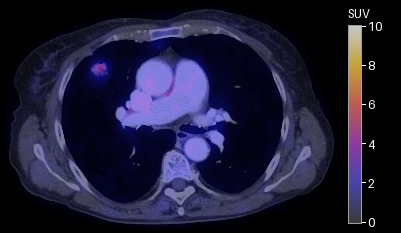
[18F]FDG PET/CT, axial view; PET fused with CT.
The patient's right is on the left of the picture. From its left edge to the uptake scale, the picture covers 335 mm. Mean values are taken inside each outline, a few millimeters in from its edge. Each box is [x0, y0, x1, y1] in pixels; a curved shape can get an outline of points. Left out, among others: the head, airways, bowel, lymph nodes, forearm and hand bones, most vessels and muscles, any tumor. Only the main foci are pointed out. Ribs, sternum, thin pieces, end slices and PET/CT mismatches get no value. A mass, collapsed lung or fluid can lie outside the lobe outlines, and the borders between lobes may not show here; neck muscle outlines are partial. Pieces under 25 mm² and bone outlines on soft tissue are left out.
Thoracic level.
Left lower lobe, [198, 144, 273, 192], SUVmean 0.6. Right lower lobe, [72, 130, 176, 201], SUVmean 0.6. The left upper lobe is at [170, 35, 282, 151], SUVmean 0.5. Right upper lobe, [63, 39, 169, 152], SUVmean 0.6. Aorta, [137, 61, 171, 94] and [184, 138, 208, 160], SUVmean 2.2. The pulmonary artery is at outline 184,59 197,64 202,72 205,92 200,111 211,119 214,128 223,136 220,143 204,134 193,123 189,112 159,123 133,123 129,120 130,116 172,89 175,69, SUVmean 2.2. The left deep back muscles are at [186, 195, 214, 211], SUVmean 0.9. The right deep back muscles are at [147, 198, 176, 214], SUVmean 1.2. The left scapula is at [265, 146, 310, 190]. Right scapula: [34, 144, 78, 189]. Sternum at [149, 27, 182, 39]. Vertebrae (parts of two levels) [163, 152, 192, 181] and [164, 187, 194, 203] and [178, 207, 183, 214]: SUVmean 1.9. Right ribs at [107, 36, 117, 40] and [60, 69, 71, 98] and [55, 121, 65, 149] and [70, 162, 91, 192] and [150, 179, 162, 198]. The left ribs are at [215, 27, 240, 40] and [272, 72, 285, 100] and [281, 118, 288, 140] and [264, 155, 279, 180] and [194, 181, 217, 196].